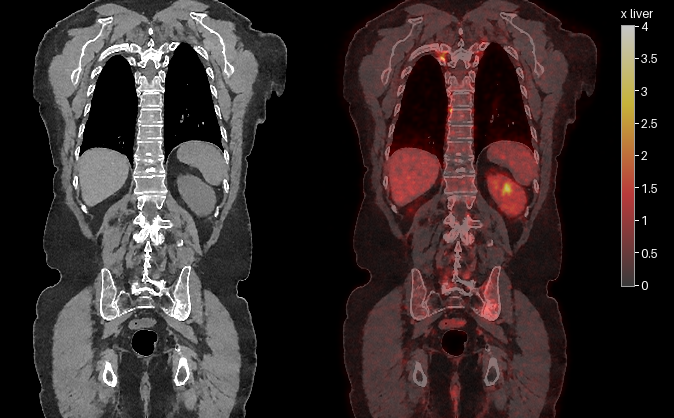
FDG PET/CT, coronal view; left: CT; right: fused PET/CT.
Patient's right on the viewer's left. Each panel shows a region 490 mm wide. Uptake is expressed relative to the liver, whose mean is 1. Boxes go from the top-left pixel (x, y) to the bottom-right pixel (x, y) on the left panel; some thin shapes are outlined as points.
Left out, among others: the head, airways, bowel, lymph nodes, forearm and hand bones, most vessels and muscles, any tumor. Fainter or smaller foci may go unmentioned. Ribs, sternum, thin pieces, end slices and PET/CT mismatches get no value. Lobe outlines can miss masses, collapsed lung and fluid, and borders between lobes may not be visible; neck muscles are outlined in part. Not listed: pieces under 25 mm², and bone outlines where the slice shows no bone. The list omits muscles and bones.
The plane lies in the back part of the trunk.
[{"structure": "left kidney", "location": "(176, 174) to (215, 216)", "uptake": "mean uptake 1.5 times the liver's"}, {"structure": "liver", "location": "(79, 146) to (127, 205)", "uptake": "mean uptake on this slice 1.0 times the whole liver's mean"}, {"structure": "left lower lobe", "location": "(164, 56) to (222, 157)", "uptake": "mean uptake 0.2 times the liver's"}, {"structure": "right lower lobe", "location": "(79, 54) to (136, 160)", "uptake": "mean uptake 0.2 times the liver's"}, {"structure": "left upper lobe", "location": "(173, 41) to (198, 57)"}, {"structure": "spleen", "location": "(176, 140) to (225, 184)", "uptake": "mean uptake 0.8 times the liver's"}]
Increased uptake in or close to the left kidney lies at (192, 183) to (201, 194); peak uptake 3.3 times the liver's mean.
Focal uptake at the edge of the spine, at (137, 106) to (141, 112): peak uptake 2.3 times the liver's mean. A focus of increased uptake lies in the chest, right of the midline, next to the spine and a right rib, at (127, 51) to (136, 60); peak uptake 2.2 times the liver's mean. At the edge of a vertebra, degenerative change or muscle can take up FDG; infection, inflammation or a tumor can look the same.